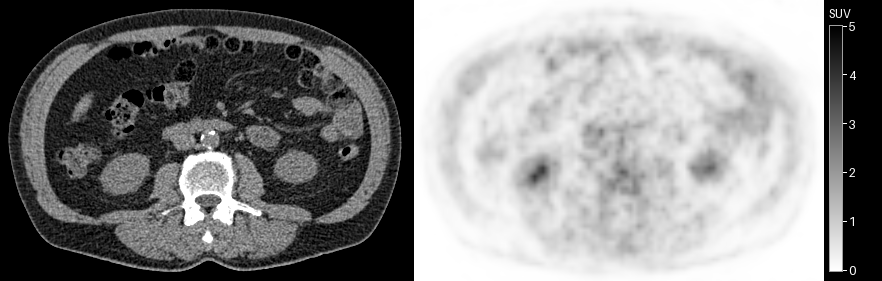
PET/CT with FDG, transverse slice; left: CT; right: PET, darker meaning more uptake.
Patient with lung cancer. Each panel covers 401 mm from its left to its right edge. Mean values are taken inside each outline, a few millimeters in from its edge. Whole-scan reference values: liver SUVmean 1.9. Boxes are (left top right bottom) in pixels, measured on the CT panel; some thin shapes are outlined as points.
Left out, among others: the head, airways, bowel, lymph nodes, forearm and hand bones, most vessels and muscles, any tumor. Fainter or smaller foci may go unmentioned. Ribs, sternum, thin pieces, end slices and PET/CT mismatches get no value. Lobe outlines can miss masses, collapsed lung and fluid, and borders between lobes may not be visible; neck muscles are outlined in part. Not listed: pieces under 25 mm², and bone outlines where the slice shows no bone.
The slice passes through the abdomen.
[{"structure": "left kidney", "location": "(274 150 316 183)", "uptake": "mean SUV 2.0, similar to the liver"}, {"structure": "right kidney", "location": "(100 153 148 194)", "uptake": "mean SUV 2.1, similar to the liver"}, {"structure": "liver", "location": "(71 90 93 122)"}, {"structure": "aorta", "location": "(200 132 219 148)", "uptake": "mean SUV 1.7, similar to the liver"}, {"structure": "IVC", "location": "(172 135 195 149)", "uptake": "mean SUV 1.6, below the liver"}, {"structure": "left paraspinal muscles", "location": "(216 215 292 255)", "uptake": "mean SUV 0.8"}, {"structure": "right paraspinal muscles", "location": "(120 216 201 257)", "uptake": "mean SUV 0.9"}, {"structure": "left psoas muscle", "location": "(237 156 261 202)", "uptake": "mean SUV 1.1"}, {"structure": "right psoas muscle", "location": "(154 164 178 205)", "uptake": "mean SUV 0.9"}, {"structure": "vertebrae (parts of two levels)", "location": "(180 152 259 225) and (192 210 204 223) and (212 210 224 222) and (203 232 211 242)", "uptake": "mean SUV 1.8"}]